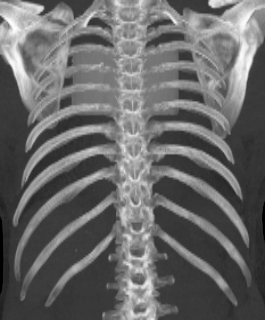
Thick-slab coronal CT projection of the posterior ribs.
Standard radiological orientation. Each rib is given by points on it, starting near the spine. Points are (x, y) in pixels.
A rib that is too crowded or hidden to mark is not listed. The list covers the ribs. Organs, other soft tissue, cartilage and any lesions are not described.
Right rib 1: (99, 5) (79, 24)
Left rib 1: (158, 7)
Right rib 2: (100, 16)
Left rib 2: (158, 17)
Right rib 3: (100, 31) (80, 33)
Left rib 3: (159, 30)
Right rib 4: (101, 49) (80, 50)
Left rib 4: (159, 49) (180, 45)
Right rib 5: (101, 67) (80, 69)
Left rib 5: (160, 68) (180, 65)
Right rib 6: (101, 87) (80, 87) (61, 96)
Left rib 6: (159, 87) (180, 84) (200, 90)
Right rib 7: (101, 106) (80, 107) (60, 115)
Left rib 7: (159, 106) (180, 104) (201, 108)
Right rib 8: (101, 128) (81, 131) (60, 140)
Left rib 8: (160, 127) (181, 125) (202, 132)
Right rib 9: (102, 149) (82, 155) (61, 166)
Left rib 9: (161, 150) (181, 149) (203, 159)
Right rib 10: (103, 173) (82, 183) (62, 196)
Left rib 10: (161, 171) (182, 177) (204, 188)
Right rib 11: (104, 204) (84, 218) (64, 234)
Left rib 11: (162, 201) (184, 213) (205, 225)
Right rib 12: (106, 242) (86, 261) (66, 277)
Left rib 12: (164, 236) (185, 254) (207, 268)